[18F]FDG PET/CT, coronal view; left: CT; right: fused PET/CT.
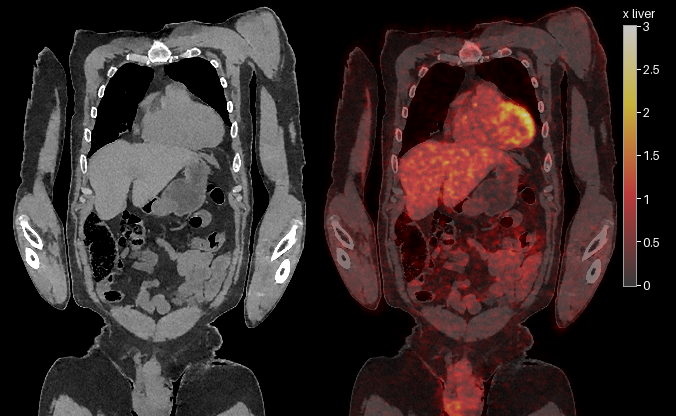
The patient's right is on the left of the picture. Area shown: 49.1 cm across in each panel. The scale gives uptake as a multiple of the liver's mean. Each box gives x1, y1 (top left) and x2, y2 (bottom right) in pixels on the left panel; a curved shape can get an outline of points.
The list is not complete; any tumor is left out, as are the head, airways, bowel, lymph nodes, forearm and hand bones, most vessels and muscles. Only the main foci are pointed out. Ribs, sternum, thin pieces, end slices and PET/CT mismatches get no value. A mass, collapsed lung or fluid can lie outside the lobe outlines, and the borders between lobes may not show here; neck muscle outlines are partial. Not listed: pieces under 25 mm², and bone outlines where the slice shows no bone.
The plane lies in the front part of the trunk.
Liver x1=88 y1=140 x2=198 y2=218: mean uptake on this slice 1.0 times the whole liver's mean. Right middle lobe x1=88 y1=99 x2=139 y2=154: mean uptake 0.1 times the liver's. Left upper lobe, x1=164 y1=56 x2=230 y2=124, mean uptake 0.1 times the liver's. Right upper lobe x1=98 y1=62 x2=152 y2=106: mean uptake 0.1 times the liver's. The stomach is at x1=140 y1=155 x2=209 y2=214, mean uptake 0.4 times the liver's. Myocardium x1=183 y1=104 x2=222 y2=146: mean uptake 1.5 times the liver's. Right atrium: x1=142 y1=100 x2=145 y2=104. Left ventricle x1=193 y1=111 x2=218 y2=143: mean uptake 1.1 times the liver's. Right ventricle x1=142 y1=86 x2=199 y2=149: mean uptake 0.8 times the liver's. Sternum: x1=148 y1=40 x2=170 y2=65. The right ribs are at x1=108 y1=66 x2=116 y2=76 and x1=98 y1=85 x2=104 y2=96 and x1=91 y1=107 x2=95 y2=116 and x1=84 y1=129 x2=90 y2=141 and x1=81 y1=155 x2=86 y2=171. Left ribs at x1=187 y1=47 x2=199 y2=56 and x1=211 y1=60 x2=217 y2=66 and x1=220 y1=77 x2=225 y2=86 and x1=226 y1=101 x2=231 y2=111 and x1=230 y1=122 x2=236 y2=138 and x1=233 y1=154 x2=239 y2=171.